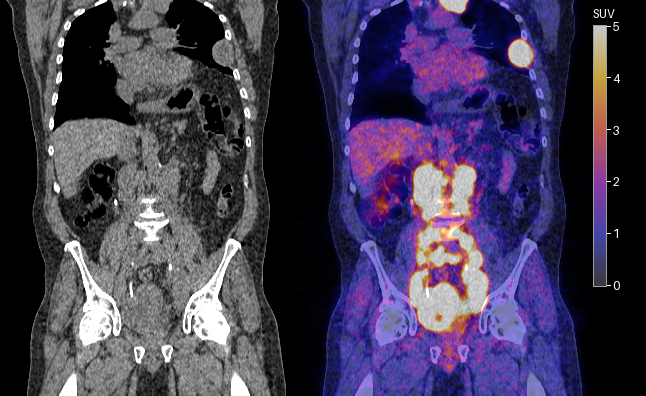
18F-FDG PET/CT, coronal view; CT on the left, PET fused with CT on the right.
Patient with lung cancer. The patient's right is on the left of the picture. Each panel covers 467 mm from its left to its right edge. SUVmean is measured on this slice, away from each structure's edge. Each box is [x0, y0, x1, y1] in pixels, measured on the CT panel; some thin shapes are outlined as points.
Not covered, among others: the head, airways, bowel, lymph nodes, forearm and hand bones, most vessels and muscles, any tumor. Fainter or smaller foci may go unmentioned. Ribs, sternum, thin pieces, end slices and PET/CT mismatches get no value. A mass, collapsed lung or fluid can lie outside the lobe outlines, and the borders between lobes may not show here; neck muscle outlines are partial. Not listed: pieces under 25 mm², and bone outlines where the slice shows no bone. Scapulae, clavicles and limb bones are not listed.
The plane lies in the middle of the trunk.
On this slice:
Liver: [54, 118, 124, 190] and [133, 128, 138, 134]; SUVmean about 2.2
Right lower lobe: [54, 56, 132, 127]; SUVmean about 0.4
Right middle lobe: [73, 51, 114, 74]; SUVmean about 0.8
Left upper lobe: [166, 0, 231, 72]; SUVmean about 0.5
Right upper lobe: [63, 2, 114, 57]; SUVmean about 0.6
Pancreas: [173, 120, 186, 132]; SUVmean about 1.7
Stomach: [156, 84, 198, 112]; SUVmean about 0.8
Myocardium: [162, 53, 189, 85]; SUVmean about 2.1
Left atrium: [119, 51, 163, 87]; SUVmean about 2.0
Right atrium: [117, 81, 129, 93]
Left ventricle: [162, 64, 173, 82]
Aorta: [145, 137, 160, 185] and [131, 11, 157, 27]; SUVmean about 1.9
Left iliac or femoral artery: [166, 250, 175, 258]
Left iliac or femoral vein: [150, 231, 174, 262] and [173, 251, 187, 286]
Right iliac or femoral vein: outline 130,229 135,229 139,235 135,242 135,254 129,263 123,286 119,290 115,286 115,276 120,271 124,257 128,254 127,240
Inferior vena cava: [119, 126, 135, 183] and [117, 88, 132, 104]; SUVmean about 1.9
Portal and splenic vein: [171, 129, 175, 140]
Pulmonary artery: [113, 38, 140, 52] and [151, 28, 169, 42]; SUVmean about 1.6
Left gluteus medius: [231, 251, 256, 312]; SUVmean about 1.3
Right gluteus medius: [49, 255, 73, 320]; SUVmean about 1.4
Left gluteus minimus: [221, 267, 238, 316]; SUVmean about 1.1
Right gluteus minimus: [70, 263, 83, 316]; SUVmean about 1.1
Left iliopsoas: [171, 216, 224, 290] and [221, 347, 226, 354]; SUVmean about 1.0
Right iliopsoas: [82, 216, 127, 294] and [82, 349, 88, 356]; SUVmean about 1.0
Left hip bone: outline 229,238 234,238 239,242 240,247 234,251 223,272 218,296 216,297 220,302 220,309 218,311 203,311 197,316 192,316 190,319 190,331 186,333 183,329 183,319 189,298 196,291 199,291 217,271 and [161, 345, 171, 361]; SUVmean about 1.0
Right hip bone: outline 71,240 77,240 80,256 92,281 113,300 120,323 117,335 112,333 111,320 107,320 101,314 86,314 84,311 86,289 82,281 81,270 72,253 64,249 65,244 and [133, 345, 143, 361]; SUVmean about 1.1
Vertebrae (parts of two levels): [142, 199, 153, 204] and [140, 206, 162, 217] and [134, 220, 167, 239]
Right ribs: [95, 0, 105, 5] and [74, 9, 83, 16] and [64, 23, 69, 29] and [58, 38, 63, 46] and [56, 54, 61, 63] and [56, 73, 61, 83] and [51, 94, 56, 104] and [49, 116, 53, 127] and [49, 145, 52, 155] and [54, 182, 59, 192]
Left ribs: [204, 2, 212, 8] and [219, 15, 224, 22] and [225, 30, 229, 38] and [233, 69, 238, 80] and [239, 88, 246, 97] and [244, 109, 249, 117] and [246, 137, 250, 145]
A focus of increased uptake lies in the chest, left of the midline, next to the left upper lobe and the aorta, at [142, 0, 171, 12]; peak over SUV 5, where the scale ends. Focal uptake in the chest, left of the midline, next to the left upper lobe, at [211, 39, 237, 67]: peak over SUV 5, where the scale ends.
There is increased uptake at [113, 227, 191, 331], [117, 163, 164, 266] and [155, 165, 179, 215] (highest among them: peak over SUV 5, where the scale ends).